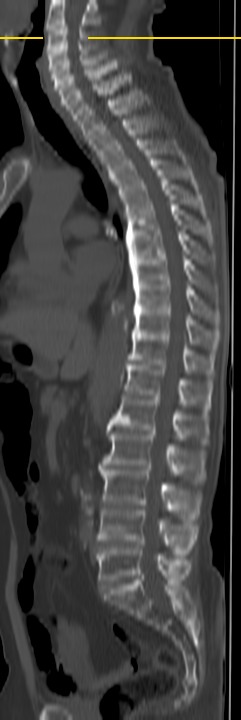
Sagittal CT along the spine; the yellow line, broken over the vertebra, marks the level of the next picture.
The line crosses the C3 vertebral body.
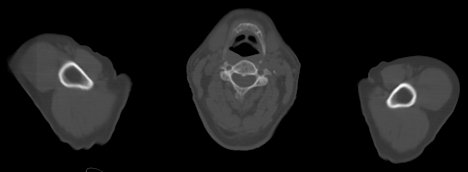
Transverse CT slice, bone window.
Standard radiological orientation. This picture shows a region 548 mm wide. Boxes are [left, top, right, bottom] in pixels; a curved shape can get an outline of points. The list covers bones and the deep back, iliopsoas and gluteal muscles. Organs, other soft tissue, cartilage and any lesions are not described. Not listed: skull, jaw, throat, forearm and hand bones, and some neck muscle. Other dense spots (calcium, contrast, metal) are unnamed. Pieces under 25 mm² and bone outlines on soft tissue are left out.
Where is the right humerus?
At [58, 61, 93, 90].
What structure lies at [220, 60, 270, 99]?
C3 vertebra.
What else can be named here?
Left humerus: [386, 82, 417, 109]